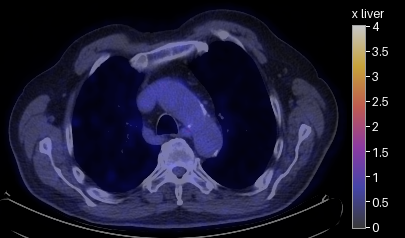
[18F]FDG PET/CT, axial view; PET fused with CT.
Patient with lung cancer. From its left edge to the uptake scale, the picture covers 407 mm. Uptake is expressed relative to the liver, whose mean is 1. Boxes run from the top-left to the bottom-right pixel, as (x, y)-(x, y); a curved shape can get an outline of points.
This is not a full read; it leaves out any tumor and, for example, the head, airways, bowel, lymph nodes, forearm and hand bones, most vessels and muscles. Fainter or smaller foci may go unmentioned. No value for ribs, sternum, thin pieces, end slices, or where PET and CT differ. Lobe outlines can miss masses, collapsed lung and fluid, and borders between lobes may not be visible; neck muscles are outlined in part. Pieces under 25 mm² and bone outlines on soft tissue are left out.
The slice passes through the chest.
| Structure | Location | Uptake |
|---|---|---|
| left lower lobe | (204, 151)-(265, 187) | mean uptake 0.2 times the liver's |
| right lower lobe | (96, 155)-(157, 191) | mean uptake 0.3 times the liver's |
| left upper lobe | (192, 42)-(274, 160) | mean uptake 0.2 times the liver's |
| right upper lobe | (73, 58)-(159, 180) | mean uptake 0.2 times the liver's |
| aorta | (159, 81)-(222, 157) | mean uptake 0.7 times the liver's |
| left deep back muscles | (184, 185)-(211, 204) | mean uptake 0.3 times the liver's |
| right deep back muscles | (146, 184)-(174, 203) | mean uptake 0.3 times the liver's |
| left scapula | outline (303, 124) (310, 128) (310, 132) (299, 144) (294, 163) (277, 183) (273, 195) (269, 197) (275, 181) (288, 169) (295, 158) (299, 130) | - |
| right scapula | outline (45, 138) (50, 140) (50, 153) (54, 165) (63, 177) (78, 188) (93, 205) (89, 205) (82, 195) (58, 174) (49, 156) (40, 151) (39, 143) | - |
| sternum | (144, 40)-(196, 63) | - |
| vertebrae (parts of two levels) | (164, 138)-(192, 158) and outline (163, 151) (172, 154) (174, 161) (182, 156) (189, 156) (192, 159) (192, 171) (210, 190) (203, 192) (189, 181) (167, 181) (155, 191) (150, 191) (150, 183) (165, 170) and (175, 183)-(182, 204) | - |
| right ribs | (90, 55)-(108, 74) and (66, 125)-(72, 153) and (143, 158)-(163, 186) and (73, 167)-(83, 182) and (88, 188)-(113, 202) | - |
| left ribs | (221, 31)-(243, 48) and (270, 97)-(279, 122) and (274, 140)-(282, 158) and (196, 160)-(215, 187) and outline (268, 170) (272, 173) (267, 185) (255, 193) (245, 195) (244, 194) (251, 193) (255, 190) (255, 182) | - |